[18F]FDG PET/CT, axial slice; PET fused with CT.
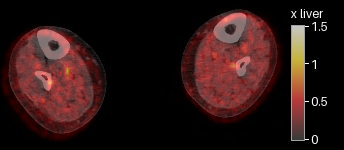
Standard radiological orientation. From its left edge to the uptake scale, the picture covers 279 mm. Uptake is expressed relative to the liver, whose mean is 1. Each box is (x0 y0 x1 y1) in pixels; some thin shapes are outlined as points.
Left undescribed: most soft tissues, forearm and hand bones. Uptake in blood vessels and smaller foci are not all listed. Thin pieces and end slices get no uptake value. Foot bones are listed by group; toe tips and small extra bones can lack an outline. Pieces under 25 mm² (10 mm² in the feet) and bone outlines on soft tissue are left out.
Lower legs.
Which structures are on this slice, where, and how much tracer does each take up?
Structures:
Left fibula: (235 56 249 76)
Right fibula: (35 70 51 90)
Left tibia: (213 12 246 43); about 0.1 x liver
Right tibia: (37 29 69 60); about 0.1 x liver